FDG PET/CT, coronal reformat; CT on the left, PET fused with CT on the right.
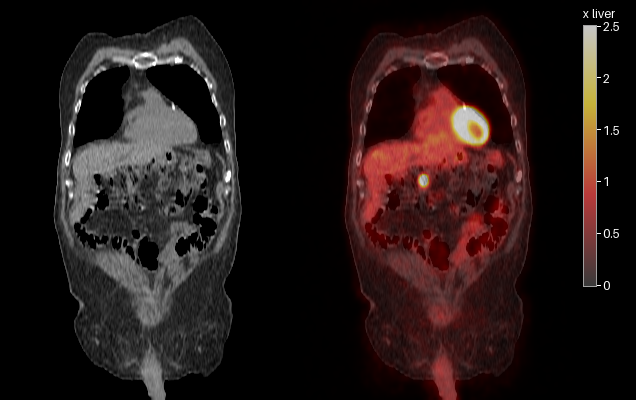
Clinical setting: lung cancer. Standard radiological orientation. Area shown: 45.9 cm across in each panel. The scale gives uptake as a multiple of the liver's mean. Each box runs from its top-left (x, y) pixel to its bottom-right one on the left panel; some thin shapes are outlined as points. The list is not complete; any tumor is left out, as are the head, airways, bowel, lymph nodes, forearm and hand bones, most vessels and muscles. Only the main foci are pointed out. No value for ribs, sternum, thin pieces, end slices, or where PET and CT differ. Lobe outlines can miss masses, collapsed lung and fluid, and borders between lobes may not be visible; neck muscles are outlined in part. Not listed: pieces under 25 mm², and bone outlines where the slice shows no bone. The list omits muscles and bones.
The plane lies in the front part of the trunk.
| Structure | Location | Uptake |
|---|---|---|
| liver | outline (102, 144) (162, 144) (163, 147) (168, 147) (168, 149) (163, 149) (159, 155) (152, 155) (148, 161) (143, 162) (143, 165) (117, 165) (108, 174) (94, 174) (91, 178) (90, 190) (87, 191) (88, 194) (91, 194) (91, 205) (88, 206) (82, 218) (72, 224) (72, 212) (81, 202) (81, 187) (75, 175) (72, 174) (72, 162) (83, 150) (87, 150) (88, 147) (101, 147) | here 0.9 times the whole liver's mean |
| right middle lobe | (74, 94) to (121, 143) | mean uptake 0.1 times the liver's |
| left upper lobe | (147, 66) to (220, 140) | mean uptake 0.1 times the liver's |
| right upper lobe | (86, 66) to (127, 96) | mean uptake 0.1 times the liver's |
| stomach | (154, 147) to (177, 165) and (204, 159) to (208, 161) | mean uptake 1.0 times the liver's |
| myocardium | (163, 109) to (197, 143) | peak above 2.5 times the liver's mean, the top of the scale |
| left ventricle | (174, 119) to (194, 140) | mean uptake 1.4 times the liver's |
| right ventricle | (125, 91) to (176, 143) | mean uptake 0.9 times the liver's |
There is increased uptake at (128, 175) to (136, 183) (peak above 2.5 times the liver's mean, the top of the scale).